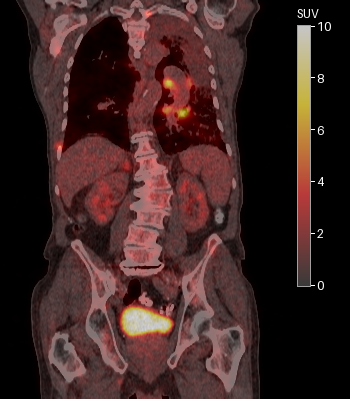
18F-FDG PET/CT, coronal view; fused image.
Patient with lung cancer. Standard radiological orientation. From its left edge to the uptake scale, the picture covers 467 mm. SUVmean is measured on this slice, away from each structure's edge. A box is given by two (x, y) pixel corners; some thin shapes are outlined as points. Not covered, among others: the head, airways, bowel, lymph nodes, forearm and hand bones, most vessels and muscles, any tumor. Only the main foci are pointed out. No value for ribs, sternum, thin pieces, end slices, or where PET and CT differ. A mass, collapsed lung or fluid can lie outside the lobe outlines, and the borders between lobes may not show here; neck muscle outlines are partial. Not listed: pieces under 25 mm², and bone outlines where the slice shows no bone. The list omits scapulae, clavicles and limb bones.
The plane lies in the back part of the trunk.
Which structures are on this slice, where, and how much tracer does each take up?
[{"structure": "right adrenal", "location": "(119, 155)-(129, 168)"}, {"structure": "left kidney", "location": "(176, 172)-(208, 231)", "uptake": "mean SUV 2.1, above the liver"}, {"structure": "right kidney", "location": "(84, 170)-(127, 224)", "uptake": "mean SUV 2.1, above the liver"}, {"structure": "liver", "location": "(58, 137)-(124, 205)", "uptake": "mean SUV 1.6"}, {"structure": "lower lobe of the left lung", "location": "(156, 127)-(202, 154) and outline (202, 94) (205, 99) (211, 97) (216, 118) (216, 125) (214, 123) (213, 128) (210, 126) (212, 122) (209, 121) (210, 111) (205, 103) (200, 100) and (153, 114)-(162, 126) and (218, 140)-(224, 149) and (158, 64)-(169, 68) and (197, 116)-(204, 123) and (200, 109)-(207, 113) and (188, 126)-(195, 132) and (195, 105)-(201, 111)"}, {"structure": "lower lobe of the right lung", "location": "(62, 71)-(135, 149)", "uptake": "mean SUV 0.6, well below the liver"}, {"structure": "upper lobe of the left lung", "location": "outline (163, 36) (170, 39) (170, 47) (174, 47) (177, 44) (173, 42) (173, 39) (178, 41) (178, 48) (183, 52) (178, 63) (182, 66) (183, 62) (188, 74) (185, 68) (183, 70) (176, 65) (161, 63) (163, 58) (167, 58) (170, 55) (169, 49) (164, 46) (164, 43) (161, 44) (159, 42) and (206, 88)-(209, 96) and (191, 84)-(194, 89) and (201, 88)-(204, 93) and (196, 88)-(199, 91)"}, {"structure": "upper lobe of the right lung", "location": "(69, 19)-(132, 98)", "uptake": "mean SUV 0.5, well below the liver"}, {"structure": "spleen", "location": "(179, 146)-(230, 207)", "uptake": "mean SUV 1.7, similar to the liver"}, {"structure": "aorta", "location": "(135, 79)-(161, 119) and (144, 43)-(165, 66)", "uptake": "mean SUV 1.6, similar to the liver"}, {"structure": "left iliac or femoral artery", "location": "(164, 273)-(174, 280)"}, {"structure": "left iliac or femoral vein", "location": "(162, 287)-(175, 295)", "uptake": "mean SUV 1.5, similar to the liver"}, {"structure": "pulmonary artery", "location": "(165, 71)-(182, 89)"}, {"structure": "left paraspinal muscles", "location": "(142, 0)-(157, 6)"}, {"structure": "right paraspinal muscles", "location": "(113, 0)-(130, 6)", "uptake": "mean SUV 0.8"}, {"structure": "right gluteus maximus", "location": "(43, 309)-(47, 319)"}, {"structure": "left gluteus medius", "location": "(212, 245)-(246, 319)", "uptake": "mean SUV 0.8"}, {"structure": "right gluteus medius", "location": "(45, 249)-(82, 336)", "uptake": "mean SUV 0.7"}, {"structure": "left gluteus minimus", "location": "outline (207, 264) (211, 266) (216, 297) (223, 307) (228, 321) (223, 321) (217, 316) (203, 289) (203, 272)", "uptake": "mean SUV 0.7"}, {"structure": "right gluteus minimus", "location": "(83, 279)-(89, 314) and (74, 320)-(78, 327)"}, {"structure": "left psoas muscle", "location": "(165, 197)-(185, 254)", "uptake": "mean SUV 0.8"}, {"structure": "left iliopsoas muscle", "location": "(182, 247)-(204, 271)", "uptake": "mean SUV 0.9"}, {"structure": "right psoas muscle", "location": "(111, 189)-(131, 250)", "uptake": "mean SUV 0.9"}, {"structure": "right iliacus muscle", "location": "(89, 249)-(99, 263)"}, {"structure": "left pelvic bone", "location": "outline (213, 232) (220, 238) (220, 243) (216, 245) (209, 255) (202, 272) (204, 299) (209, 305) (212, 314) (200, 324) (197, 340) (183, 348) (175, 366) (170, 368) (167, 360) (176, 347) (178, 330) (184, 310) (183, 277) (190, 273) (203, 258) (208, 238)", "uptake": "mean SUV 1.1"}, {"structure": "right pelvic bone", "location": "outline (73, 240) (79, 240) (92, 263) (98, 270) (105, 272) (106, 284) (110, 290) (110, 295) (106, 298) (104, 306) (115, 346) (126, 363) (122, 374) (116, 372) (110, 364) (106, 364) (103, 361) (100, 348) (86, 331) (86, 318) (92, 304) (92, 281) (90, 280) (87, 266) (71, 246)", "uptake": "mean SUV 1.2"}, {"structure": "sacrum", "location": "(123, 268)-(158, 274) and (107, 270)-(115, 291)"}, {"structure": "vertebrae (parts of 12 levels)", "location": "(130, 0)-(141, 6) and outline (156, 4) (162, 6) (160, 6) (153, 14) (149, 14) (143, 19) (145, 25) (143, 23) (130, 23) (142, 20) (142, 13) (139, 9) (143, 9) (144, 11) and (111, 6)-(133, 18) and (127, 26)-(144, 42) and (130, 43)-(143, 55) and (131, 133)-(146, 138) and (131, 137)-(153, 154) and (135, 154)-(164, 175) and (134, 170)-(169, 190) and (132, 191)-(171, 209) and (130, 204)-(169, 228) and (123, 225)-(159, 246) and (121, 245)-(160, 265)", "uptake": "mean SUV 2.1"}, {"structure": "right ribs", "location": "(122, 22)-(125, 29) and (75, 34)-(81, 48) and (67, 58)-(72, 68) and (64, 73)-(68, 81) and (64, 86)-(67, 96) and (64, 103)-(67, 111) and (62, 120)-(65, 130) and (57, 146)-(61, 158) and (55, 185)-(58, 194) and (68, 217)-(71, 222)"}, {"structure": "left ribs", "location": "outline (163, 6) (179, 11) (187, 20) (184, 20) (183, 18) (176, 16) (175, 14) (162, 12) and (194, 26)-(202, 38) and (205, 47)-(210, 57) and (208, 66)-(213, 74) and (211, 79)-(215, 89) and (213, 97)-(218, 108) and (217, 120)-(222, 130) and (226, 144)-(230, 154) and (233, 178)-(234, 186)"}]
There is a focus of increased uptake in the chest, left of the midline, next to the pulmonary artery (SUV up to 7.8 here), at (162, 79)-(180, 100). An area of increased uptake lies in the chest, left of the midline, covering (158, 103)-(193, 123); SUV up to 7.5 here. A focus of increased uptake lies in the chest, left of the midline, at (185, 75)-(194, 89); SUV up to 4.5 here. Focal uptake in the chest, right of the midline, next to the lower lobe of the right lung and a right rib, at (57, 142)-(60, 147): SUV up to 4.4 here. There is a focus of increased uptake at the level of the chest, 13 cm right of the midline (SUV up to 2.8 here), at (55, 47)-(58, 51).
There is also increased uptake at (120, 305)-(171, 336) (peak above the display maximum of SUV 10).